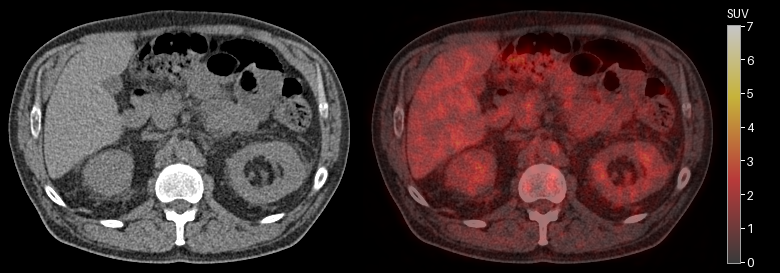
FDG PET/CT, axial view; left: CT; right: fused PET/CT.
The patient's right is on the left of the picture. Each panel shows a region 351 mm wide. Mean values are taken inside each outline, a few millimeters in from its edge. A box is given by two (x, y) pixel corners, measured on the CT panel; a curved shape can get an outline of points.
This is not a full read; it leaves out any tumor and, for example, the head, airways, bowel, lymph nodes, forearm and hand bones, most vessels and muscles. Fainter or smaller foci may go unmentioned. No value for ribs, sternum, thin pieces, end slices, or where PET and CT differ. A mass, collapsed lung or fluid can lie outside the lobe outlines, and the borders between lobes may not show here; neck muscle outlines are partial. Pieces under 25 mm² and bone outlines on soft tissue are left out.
The slice passes through the abdomen.
The gallbladder is at (103, 76)-(122, 94), SUVmean 1.6, similar to the liver. Left kidney (226, 141)-(305, 203): SUVmean 1.8, similar to the liver. Right kidney (83, 150)-(133, 195): SUVmean 1.9, similar to the liver. Liver, (44, 38)-(134, 178), SUVmean 1.8. Pancreas, (150, 90)-(180, 127), SUVmean 1.8, similar to the liver. Aorta (174, 139)-(196, 158): SUVmean 1.6, similar to the liver. Inferior vena cava at (143, 131)-(159, 138). Left deep back muscles (187, 216)-(259, 251): SUVmean 0.7. Right deep back muscles, (89, 219)-(174, 249), SUVmean 0.9. The right psoas is at (149, 188)-(151, 201). Vertebra (155, 164)-(202, 201) and (167, 212)-(193, 244): SUVmean 1.5. Right ribs: (30, 107)-(40, 135) and (44, 185)-(63, 204) and (100, 221)-(122, 226). The left ribs are at (320, 104)-(326, 115) and (315, 167)-(326, 187) and (263, 213)-(283, 221).